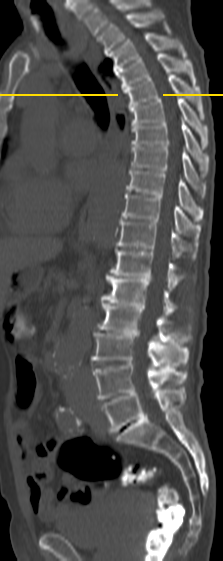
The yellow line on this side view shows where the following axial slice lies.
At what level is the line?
The line crosses the T5 vertebral body.
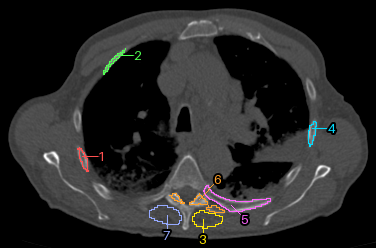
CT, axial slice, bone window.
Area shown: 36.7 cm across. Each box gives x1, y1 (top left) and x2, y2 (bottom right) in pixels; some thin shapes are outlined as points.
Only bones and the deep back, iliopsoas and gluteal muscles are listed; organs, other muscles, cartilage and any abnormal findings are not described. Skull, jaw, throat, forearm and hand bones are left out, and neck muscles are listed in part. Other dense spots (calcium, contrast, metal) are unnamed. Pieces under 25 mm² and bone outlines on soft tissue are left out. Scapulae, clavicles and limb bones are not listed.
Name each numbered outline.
1: right 4th rib
2: right 2nd rib
3: left deep back muscles
4: left 4th rib
5: left 6th rib
6: T6 vertebra
7: right deep back muscles
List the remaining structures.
T5 vertebra: x1=169 y1=153 x2=205 y2=189 and x1=166 y1=195 x2=199 y2=229
Left 2nd rib: x1=248 y1=33 x2=276 y2=54
Left 3rd rib: x1=306 y1=79 x2=315 y2=100
Left 5th rib: x1=285 y1=165 x2=299 y2=186
Right 3rd rib: x1=74 y1=110 x2=81 y2=131
Right 5th rib: x1=94 y1=182 x2=111 y2=198
Right 6th rib: x1=141 y1=183 x2=170 y2=206
Sternum: x1=178 y1=20 x2=219 y2=39